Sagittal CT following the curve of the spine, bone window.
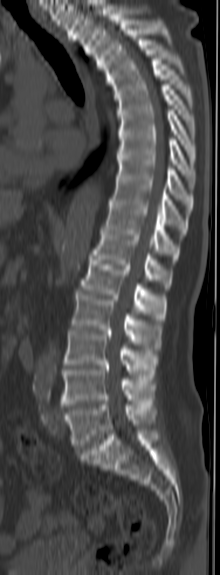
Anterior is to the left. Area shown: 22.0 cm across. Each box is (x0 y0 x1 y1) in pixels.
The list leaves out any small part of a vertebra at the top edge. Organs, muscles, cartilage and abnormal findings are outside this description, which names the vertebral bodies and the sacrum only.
Vertebral bodies, top to bottom:
- C7: (44 0 65 15) (cut by the top edge)
- T1: (61 8 80 31)
- T2: (76 20 98 45)
- T3: (91 35 116 60)
- T4: (103 50 129 76)
- T5: (112 69 141 94)
- T6: (119 89 150 109)
- T7: (120 110 155 134)
- T8: (121 135 155 154)
- T9: (118 160 153 179)
- T10: (115 180 150 206)
- T11: (106 209 144 234)
- T12: (97 235 134 264)
- L1: (83 263 123 294)
- L2: (73 295 113 329)
- L3: (66 334 105 364)
- L4: (64 370 105 404)
- L5: (68 409 110 444)
- Sacrum and coccyx: (81 430 178 564)